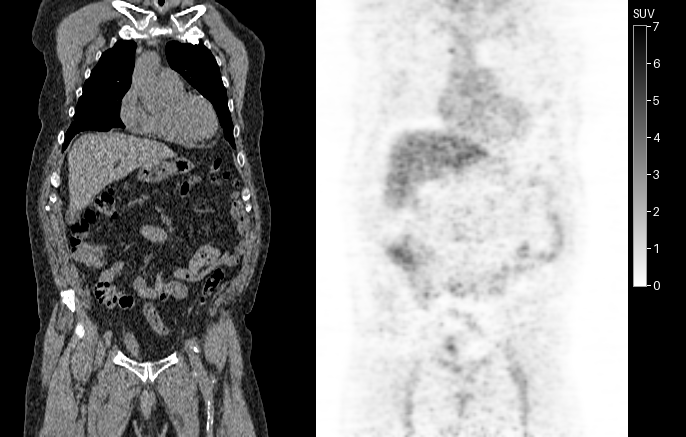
FDG PET/CT, coronal view; CT on the left, PET in inverted gray scale on the right.
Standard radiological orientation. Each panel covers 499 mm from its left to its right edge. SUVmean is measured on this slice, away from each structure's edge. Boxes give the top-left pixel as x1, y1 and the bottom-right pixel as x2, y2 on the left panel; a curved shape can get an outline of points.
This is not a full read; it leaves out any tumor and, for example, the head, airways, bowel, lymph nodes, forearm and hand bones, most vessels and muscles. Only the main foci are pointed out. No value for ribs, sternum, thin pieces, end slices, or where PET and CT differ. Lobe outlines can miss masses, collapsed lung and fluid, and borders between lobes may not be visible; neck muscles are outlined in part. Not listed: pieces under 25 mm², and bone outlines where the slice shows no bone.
The plane lies in the front part of the trunk.
Anatomy and uptake:
Bladder: x1=124 y1=334 x2=140 y2=359; SUV up to 3.9 here
Gallbladder: x1=65 y1=210 x2=79 y2=222; mean SUV 0.7
Liver: x1=68 y1=131 x2=174 y2=211; mean SUV 2.7
Lower lobe of the right lung: outline 74,122 84,122 98,128 107,128 107,130 94,130 93,128 77,130 63,149 66,131
Middle lobe of the right lung: x1=74 y1=83 x2=128 y2=128; mean SUV 0.5
Upper lobe of the left lung: outline 169,41 176,41 181,45 203,45 215,60 220,82 225,90 234,147 224,136 214,105 185,80 179,72 169,67 165,50; mean SUV 0.4
Upper lobe of the right lung: x1=86 y1=41 x2=135 y2=87; mean SUV 0.5
Stomach with its contents: x1=138 y1=156 x2=193 y2=181; mean SUV 1.2; in or next to it: SUV up to 4.2 here
Left lobe of the thyroid: x1=161 y1=6 x2=168 y2=12
Right lobe of the thyroid: x1=155 y1=6 x2=160 y2=12
Heart muscle: x1=166 y1=94 x2=217 y2=140; mean SUV 1.5
Right atrium: x1=119 y1=86 x2=148 y2=132; mean SUV 1.7
Left ventricle: x1=183 y1=101 x2=212 y2=132; mean SUV 1.6
Right ventricle: outline 181,84 184,95 173,100 166,107 165,112 174,130 192,142 169,142 168,140 149,136 147,131 150,114 160,113 167,106 162,88 175,88; mean SUV 1.7
Aorta: x1=132 y1=53 x2=159 y2=110; mean SUV 1.9
Left external iliac or femoral artery: x1=188 y1=338 x2=199 y2=353
Right iliac or femoral artery: x1=103 y1=330 x2=111 y2=340
Left external iliac or femoral vein: x1=185 y1=341 x2=201 y2=372; mean SUV 1.5
Right external iliac or femoral vein: x1=105 y1=339 x2=109 y2=348
Pulmonary artery: x1=157 y1=69 x2=180 y2=87; mean SUV 1.9
Left iliopsoas muscle: x1=204 y1=319 x2=232 y2=367; mean SUV 0.6
Right iliopsoas muscle: x1=71 y1=308 x2=100 y2=382; mean SUV 0.5
Left pubis: x1=147 y1=353 x2=177 y2=380; mean SUV 1.4
Right pubis: outline 118,351 133,362 145,364 146,378 143,382 129,368 114,363 113,358; mean SUV 1.8
Right iliac bone: x1=61 y1=289 x2=74 y2=310; mean SUV 0.8
Right pelvic bone: x1=75 y1=323 x2=83 y2=337
Left clavicle: x1=171 y1=6 x2=204 y2=31; mean SUV 0.9
Right clavicle: x1=112 y1=0 x2=153 y2=31; mean SUV 1.1
Sternum: x1=145 y1=24 x2=171 y2=35
Right ribs: x1=119 y1=26 x2=134 y2=38 and x1=110 y1=38 x2=115 y2=46 and x1=96 y1=53 x2=100 y2=59 and x1=85 y1=69 x2=89 y2=78 and x1=77 y1=88 x2=81 y2=97 and x1=69 y1=107 x2=73 y2=117 and x1=58 y1=131 x2=62 y2=143 and x1=51 y1=173 x2=58 y2=187 and x1=48 y1=195 x2=54 y2=202
Left ribs: x1=188 y1=28 x2=203 y2=44 and x1=204 y1=41 x2=209 y2=48 and x1=216 y1=58 x2=219 y2=65 and x1=221 y1=77 x2=227 y2=87 and x1=228 y1=101 x2=231 y2=112 and x1=233 y1=126 x2=238 y2=136 and x1=237 y1=152 x2=243 y2=164